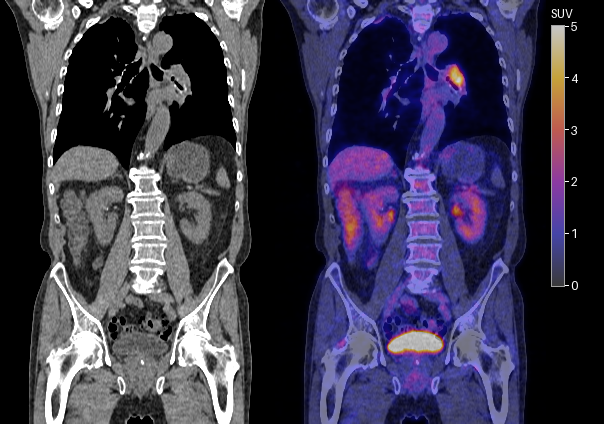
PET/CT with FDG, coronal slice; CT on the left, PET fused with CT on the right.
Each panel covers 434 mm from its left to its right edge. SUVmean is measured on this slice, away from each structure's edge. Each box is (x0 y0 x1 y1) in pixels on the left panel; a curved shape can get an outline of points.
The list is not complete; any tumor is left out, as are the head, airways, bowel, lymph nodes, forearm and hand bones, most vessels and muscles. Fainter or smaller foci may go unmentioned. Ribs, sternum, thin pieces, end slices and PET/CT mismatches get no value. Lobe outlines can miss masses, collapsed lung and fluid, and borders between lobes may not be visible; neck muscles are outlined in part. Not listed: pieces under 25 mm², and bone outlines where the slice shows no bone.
The plane lies in the middle of the trunk.
Right adrenal: (112 171 122 177). The bladder is at (113 332 166 354), peak above the display maximum of SUV 5. Left kidney (178 191 210 243): mean SUV 2.2. The right kidney is at (86 186 122 245), mean SUV 1.8. The liver is at (53 146 118 188), mean SUV 1.8. Lower lobe of the left lung (164 66 235 147) and (161 64 164 67) and (178 86 182 89): mean SUV 0.3. Lower lobe of the right lung (53 71 146 166): mean SUV 0.4. Middle lobe of the right lung: (65 73 99 80). Upper lobe of the left lung, (159 13 223 68), mean SUV 0.3. Upper lobe of the right lung, (67 17 136 78), mean SUV 0.3. Pancreas: (203 189 216 194). Spleen at (215 167 229 187). Stomach with its contents, (165 141 208 181), mean SUV 0.9. Aorta, (144 107 169 157) and (153 32 172 53), mean SUV 1.3. The left iliac artery is at (163 293 172 303). Left iliac vein, (148 289 163 301) and (168 306 175 320), mean SUV 1.4. Right iliac vein, outline 124,283 129,283 127,292 120,300 113,316 109,316 107,311 110,304, mean SUV 1.4. The pulmonary artery is at (171 66 188 83), no mean, as the focus overlaps it. Left gluteus medius, (220 276 235 339), mean SUV 0.6. Right gluteus medius (39 280 58 350): mean SUV 0.6. The left gluteus minimus is at (208 295 223 342), mean SUV 0.7. Right gluteus minimus (53 291 71 344): mean SUV 0.7. The left iliopsoas muscle is at outline 165,204 167,204 167,211 171,216 172,224 186,261 189,294 191,296 196,295 201,290 208,276 214,270 214,282 208,294 188,314 180,314 175,296 168,284 166,252 168,236 164,230 166,219, mean SUV 0.6. The right iliopsoas muscle is at outline 126,208 130,227 127,271 113,299 102,314 95,318 87,310 83,309 72,294 72,289 88,302 92,302 98,295 102,270 114,245, mean SUV 0.6. Left iliac bone and acetabulum, outline 224,257 233,268 233,271 228,273 219,285 208,306 205,329 209,337 207,340 197,339 196,337 187,340 179,352 176,353 183,363 179,363 177,359 174,363 171,363 173,343 175,342 175,334 179,323 209,294 215,282 215,272, mean SUV 0.7. The left ischiopubic ramus and ischium are at (156 375 163 393). Right iliac bone and acetabulum outline 57,263 61,263 64,266 64,277 71,294 83,310 97,319 106,345 109,365 107,365 101,354 100,357 98,347 92,342 71,339 75,324 72,311 67,296 63,294 62,289 51,277 51,270: mean SUV 0.7. Right ischiopubic ramus: (117 377 125 393). Right clavicle: (79 0 91 7). Left femur, (178 336 238 423), mean SUV 0.5. Right femur, (45 338 102 423), mean SUV 0.5. Left humerus, (222 0 247 7), mean SUV 0.2. The right humerus is at (32 0 62 22), mean SUV 0.4. Left scapula, (222 2 241 20) and (242 69 244 89) and (205 0 213 5), mean SUV 0.5. Right scapula, (44 15 61 29) and (72 6 79 18), mean SUV 0.8. The vertebrae (parts of 9 levels) are at (129 0 139 3) and (140 0 160 8) and (137 9 156 23) and (140 26 152 31) and (136 167 152 173) and (131 176 159 194) and (130 197 162 217) and (132 220 165 239) and (132 244 164 264) and (131 266 160 288), mean SUV 1.5. Right ribs at (124 6 134 12) and (85 19 97 27) and (74 34 81 42) and (65 51 71 59) and (60 68 66 78) and (58 84 62 95) and (56 105 61 115) and (51 129 55 142) and (48 156 51 166) and (49 184 53 192) and (54 214 59 222). Left ribs at (159 9 163 14) and (195 13 207 20) and (211 28 218 35) and (220 41 226 50) and (223 58 230 68) and (227 77 232 85) and (228 96 233 108) and (233 118 237 132) and (236 143 239 155) and (237 171 241 181) and (236 201 237 209).
A focus of increased uptake lies in the pulmonary artery, at (176 69 185 85); peak above the display maximum of SUV 5.